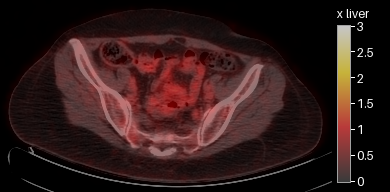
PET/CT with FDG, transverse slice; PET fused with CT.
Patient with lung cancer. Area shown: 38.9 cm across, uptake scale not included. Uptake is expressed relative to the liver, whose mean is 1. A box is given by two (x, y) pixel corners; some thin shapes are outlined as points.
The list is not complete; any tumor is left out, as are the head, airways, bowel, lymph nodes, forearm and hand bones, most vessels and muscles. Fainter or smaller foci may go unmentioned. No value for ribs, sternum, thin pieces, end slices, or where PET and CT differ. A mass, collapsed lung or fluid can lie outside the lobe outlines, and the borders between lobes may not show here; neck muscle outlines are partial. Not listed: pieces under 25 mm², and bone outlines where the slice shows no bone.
Pelvis.
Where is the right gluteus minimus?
Outline (69, 49) (76, 66) (96, 91) (96, 97) (79, 82) (71, 71) (66, 58) (66, 52).
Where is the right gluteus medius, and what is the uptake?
Outline (57, 59) (63, 60) (73, 78) (99, 105) (101, 116) (81, 102) (68, 97) (60, 89) (55, 72); about 0.3 x liver.
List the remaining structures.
Left gluteus medius: outline (274, 73) (278, 73) (283, 80) (279, 106) (271, 112) (231, 127) (241, 111) (269, 88); about 0.2 x liver
Left iliac bone: outline (257, 64) (262, 67) (252, 91) (236, 105) (219, 136) (202, 145) (201, 129) (208, 113) (231, 96); about 0.5 x liver
Left gluteus minimus: outline (265, 68) (272, 72) (265, 89) (247, 105) (238, 109) (239, 103) (257, 85) (260, 73)
Left gluteus maximus: outline (263, 118) (268, 122) (257, 134) (217, 152) (199, 155) (199, 152) (216, 144) (231, 132); about 0.3 x liver
Right iliac artery: (130, 77)-(134, 82)
Right iliac bone: outline (71, 39) (79, 41) (97, 76) (125, 102) (128, 118) (122, 134) (107, 119) (97, 89) (80, 70) (74, 50) (68, 42); about 0.5 x liver
Right iliac vein: (128, 83)-(135, 91)
Right iliopsoas muscle: (92, 64)-(129, 90); about 0.3 x liver
Right gluteus maximus: outline (64, 100) (80, 105) (119, 135) (128, 150) (116, 146) (74, 121) (65, 111); about 0.3 x liver
Left iliac vein: (204, 89)-(212, 100)
Sacrum: outline (128, 104) (139, 131) (145, 134) (165, 132) (186, 137) (200, 125) (200, 144) (188, 153) (180, 143) (174, 142) (172, 145) (175, 151) (167, 155) (152, 153) (148, 148) (153, 142) (148, 138) (139, 147) (132, 147) (125, 135) (129, 118); about 0.5 x liver
Left iliopsoas muscle: (208, 71)-(245, 100) and (247, 62)-(253, 69); about 0.3 x liver